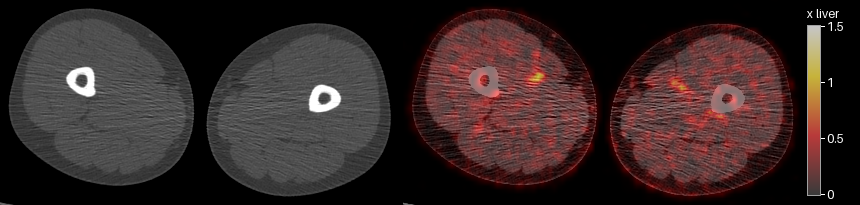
18F-FDG PET/CT, transverse slice (bone window); CT on the left, PET fused with CT on the right.
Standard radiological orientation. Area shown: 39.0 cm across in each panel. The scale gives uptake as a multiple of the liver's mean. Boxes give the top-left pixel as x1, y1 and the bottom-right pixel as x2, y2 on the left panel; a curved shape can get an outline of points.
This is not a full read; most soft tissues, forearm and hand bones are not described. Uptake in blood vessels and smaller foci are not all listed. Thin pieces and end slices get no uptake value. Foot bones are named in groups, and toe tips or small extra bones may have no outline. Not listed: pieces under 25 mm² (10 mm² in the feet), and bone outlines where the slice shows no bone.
The slice passes through the thighs.
Left femur x1=308 y1=83 x2=341 y2=113: mean uptake 0.2 times the liver's. The right femur is at x1=65 y1=66 x2=96 y2=97, mean uptake 0.2 times the liver's.